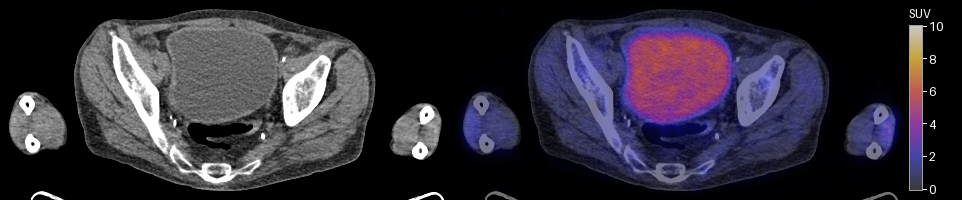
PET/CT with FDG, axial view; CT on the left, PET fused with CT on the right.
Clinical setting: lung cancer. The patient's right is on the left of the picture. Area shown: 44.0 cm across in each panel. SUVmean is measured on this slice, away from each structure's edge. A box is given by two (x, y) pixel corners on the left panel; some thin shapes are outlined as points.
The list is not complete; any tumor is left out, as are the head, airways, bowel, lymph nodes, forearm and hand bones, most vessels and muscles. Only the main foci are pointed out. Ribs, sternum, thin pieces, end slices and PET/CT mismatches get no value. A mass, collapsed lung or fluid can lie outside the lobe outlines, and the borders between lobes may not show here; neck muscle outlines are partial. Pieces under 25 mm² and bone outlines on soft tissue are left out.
Pelvic level.
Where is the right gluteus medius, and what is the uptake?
Outline (89, 46) (96, 47) (97, 74) (106, 91) (143, 127) (143, 134) (135, 134) (103, 114) (90, 100) (83, 80) (83, 55); mean SUV 0.9.
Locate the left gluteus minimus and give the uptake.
Outline (340, 58) (347, 59) (345, 88) (330, 109) (309, 120) (309, 115) (328, 94) (335, 63); mean SUV 0.8.
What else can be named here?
Right gluteus minimus: outline (103, 36) (108, 41) (111, 68) (133, 104) (131, 109) (115, 97) (101, 74) (98, 56); mean SUV 0.9
Bladder: (172, 26)-(274, 116); SUV up to 6.3 here
Left external iliac artery: (283, 56)-(288, 62)
Right gluteus maximus: outline (100, 116) (147, 149) (168, 158) (174, 171) (167, 171) (139, 155) (110, 145) (98, 126); mean SUV 0.8
Right external iliac artery: (163, 40)-(173, 54)
Sacrum: outline (174, 146) (194, 170) (212, 163) (228, 164) (232, 170) (242, 169) (257, 160) (259, 165) (248, 174) (235, 174) (225, 182) (211, 182) (194, 171) (181, 171) (171, 159); mean SUV 0.7
Left external iliac vein: (280, 63)-(283, 71)
Left gluteus maximus: outline (343, 127) (350, 127) (350, 137) (333, 154) (281, 166) (273, 171) (261, 171) (264, 164) (276, 160) (297, 144) (330, 135); mean SUV 0.7
Right iliac bone: outline (114, 36) (122, 39) (137, 65) (156, 87) (159, 95) (157, 122) (166, 141) (165, 151) (155, 143) (137, 107) (121, 85) (114, 65); mean SUV 1.4
Left iliopsoas muscle: (284, 41)-(334, 74); mean SUV 0.9
Right external iliac vein: (163, 58)-(170, 71)
Left gluteus medius: outline (352, 61) (362, 67) (365, 83) (363, 103) (357, 114) (342, 128) (297, 139) (298, 132) (327, 116) (343, 102) (349, 88) (346, 70); mean SUV 1.0
Left iliac bone: (283, 55)-(330, 125); mean SUV 1.2
Right iliopsoas muscle: (120, 30)-(163, 80); mean SUV 1.2